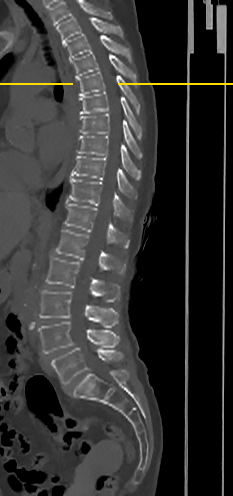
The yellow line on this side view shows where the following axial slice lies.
The slice is at T6.
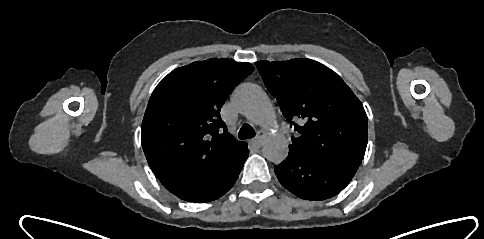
Axial CT, soft-tissue window.
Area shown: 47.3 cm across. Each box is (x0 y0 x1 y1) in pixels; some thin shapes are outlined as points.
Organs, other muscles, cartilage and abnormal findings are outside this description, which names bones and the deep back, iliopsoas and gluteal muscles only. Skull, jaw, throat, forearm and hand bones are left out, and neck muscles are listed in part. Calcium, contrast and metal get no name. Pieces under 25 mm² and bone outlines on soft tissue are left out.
[{"structure": "T6 vertebra", "location": "(240 154 270 184) and (242 191 273 203)"}, {"structure": "left 3rd rib", "location": "(307 56 340 75)"}, {"structure": "left 4th rib", "location": "(364 102 372 119)"}, {"structure": "left 5th rib", "location": "(364 142 372 164)"}, {"structure": "left 6th rib", "location": "(327 182 355 204)"}, {"structure": "right 3rd rib", "location": "(150 65 175 93)"}, {"structure": "right 4th rib", "location": "(136 128 139 147)"}, {"structure": "right 5th rib", "location": "(145 166 158 188)"}, {"structure": "right 6th rib", "location": "(179 203 213 212)"}, {"structure": "sternum", "location": "(234 50 255 62)"}, {"structure": "left humerus", "location": "(411 79 431 98)"}, {"structure": "right humerus", "location": "(62 96 82 115)"}, {"structure": "left scapula", "location": "(344 184 373 212)"}, {"structure": "right scapula", "location": "(136 182 168 212)"}, {"structure": "left deep back muscles", "location": "(262 197 289 213)"}, {"structure": "right deep back muscles", "location": "(222 199 253 215)"}]